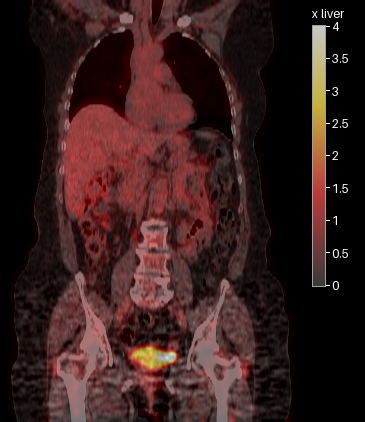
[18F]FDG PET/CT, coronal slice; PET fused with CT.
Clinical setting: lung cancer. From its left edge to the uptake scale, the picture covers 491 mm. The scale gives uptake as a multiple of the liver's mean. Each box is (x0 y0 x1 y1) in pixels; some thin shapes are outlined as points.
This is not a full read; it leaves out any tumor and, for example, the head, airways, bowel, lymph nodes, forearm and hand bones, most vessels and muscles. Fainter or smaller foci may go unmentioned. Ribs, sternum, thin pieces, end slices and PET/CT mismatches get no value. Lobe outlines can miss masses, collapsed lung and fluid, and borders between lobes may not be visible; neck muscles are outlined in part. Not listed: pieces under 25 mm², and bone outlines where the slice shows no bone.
The plane lies in the middle of the trunk.
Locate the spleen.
At (198 131 213 137).
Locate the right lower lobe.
Outline 82,97 106,97 107,100 113,103 114,108 113,105 107,105 106,102 87,102 86,105 81,105 80,108 77,108 72,118 69,118 70,103 77,103.
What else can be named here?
Left thyroid lobe: (160 3 168 18)
Sacrum: (133 294 168 305)
Right femur: (57 344 107 421); mean uptake 0.5 times the liver's
Portal and splenic vein: outline 119,153 126,153 129,159 137,159 137,162 140,163 139,168 136,168 135,165 131,165 130,162 127,162 126,158 120,158 and (167 163 170 165)
Right inferior pubic (ischiopubic) ramus: (122 378 132 390)
Pulmonary artery: (155 66 170 83); mean uptake 0.7 times the liver's
Left femur: (192 347 241 421); mean uptake 0.4 times the liver's
Left clavicle: (178 19 190 27)
Left inferior pubic (ischiopubic) ramus: (163 378 173 393)
Right gluteus minimus: outline 80,309 83,309 83,315 85,316 85,330 82,340 76,349 72,349 71,352 64,352 73,343 78,333
Right atrium: (124 84 153 127); mean uptake 0.7 times the liver's
Right middle lobe: (71 75 129 115); mean uptake 0.3 times the liver's
Left ribs: (182 34 192 40) and (205 50 209 55) and (219 69 223 74) and (226 84 229 90) and (229 97 232 102) and (231 109 235 118) and (232 125 235 137) and (234 150 237 158) and (238 175 241 183) and (238 203 242 212)
Right thyroid lobe: (147 6 151 15)
Left lower lobe: (192 109 231 137); mean uptake 0.1 times the liver's
Right gluteus medius: (49 281 77 358); mean uptake 0.5 times the liver's
Urinary bladder: (133 350 173 362); peak above 4 times the liver's mean, the top of the scale
Aorta: (136 47 162 99) and (152 181 167 215); mean uptake 0.8 times the liver's
Right ilium and acetabulum: outline 78,272 83,278 86,302 94,315 102,322 107,343 110,347 110,355 112,356 111,365 108,365 108,359 101,349 95,349 94,346 92,349 84,349 81,346 86,333 86,313 78,290 78,284 75,280 75,275; mean uptake 0.7 times the liver's
Inferior vena cava: (136 197 143 224)
Right iliac vein: (114 297 129 327); mean uptake 0.9 times the liver's
Left gluteus minimus: (215 316 229 355)
Left upper lobe: (163 34 228 118); mean uptake 0.2 times the liver's
Left iliac vein: (174 303 185 327)
Myocardium: outline 169,91 179,91 180,94 185,94 186,97 189,97 193,109 191,124 188,127 182,127 181,130 163,130 162,127 158,127 155,121 155,109 159,121 163,125 169,125 170,128 182,125 188,118 185,100 178,99 177,96 165,96
Pancreas: (122 166 148 196) and (170 153 195 165) and (151 156 157 158); mean uptake 0.8 times the liver's
Vertebrae (parts of four levels): (148 219 163 224) and (141 231 168 249) and (137 253 168 271) and (132 275 168 296); mean uptake 0.8 times the liver's
Right iliopsoas: outline 129,247 134,247 135,250 135,268 131,283 122,302 115,306 108,324 102,324 89,305 85,288 90,294 96,294 107,306 110,306 113,302 111,278 119,259 122,258; mean uptake 0.5 times the liver's
Left ilium and acetabulum: outline 224,278 228,281 227,293 217,313 214,331 215,343 218,349 215,352 214,349 204,349 203,352 196,352 192,359 191,368 186,368 194,334 201,322 205,322 208,316 214,312 215,306 218,305 221,296 221,284; mean uptake 0.5 times the liver's
Right clavicle: (120 16 131 24)
Right upper lobe: (77 31 132 77); mean uptake 0.2 times the liver's
Liver: (64 103 174 218); mean uptake on this slice 1.0 times the whole liver's mean
Left ventricle: (153 94 187 127); mean uptake 0.8 times the liver's
Left iliopsoas: outline 173,253 178,253 179,258 182,259 188,269 193,309 199,305 204,297 212,297 213,294 218,294 216,305 206,316 205,321 202,321 198,327 191,327 185,312 185,306 182,305 174,290 171,277 171,256; mean uptake 0.3 times the liver's
Stomach: (167 134 190 155); mean uptake 0.8 times the liver's
Right ribs: (119 28 124 30) and (95 41 99 46) and (72 72 75 80) and (68 88 72 93) and (64 103 69 108) and (64 119 68 130) and (62 141 64 149) and (60 166 63 174) and (59 194 61 202)
Left gluteus medius: (223 288 251 352); mean uptake 0.4 times the liver's